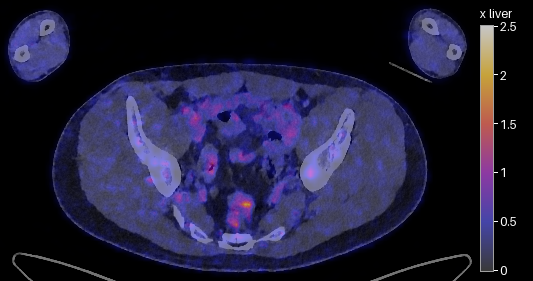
FDG PET/CT, transverse slice; PET fused with CT.
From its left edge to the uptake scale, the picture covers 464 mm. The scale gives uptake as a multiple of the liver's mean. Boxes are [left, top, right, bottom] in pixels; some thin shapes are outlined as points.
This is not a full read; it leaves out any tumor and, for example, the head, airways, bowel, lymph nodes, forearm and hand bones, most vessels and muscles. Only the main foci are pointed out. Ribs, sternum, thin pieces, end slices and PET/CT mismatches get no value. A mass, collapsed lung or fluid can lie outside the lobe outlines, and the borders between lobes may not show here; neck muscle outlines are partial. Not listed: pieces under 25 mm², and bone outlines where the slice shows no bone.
Pelvis.
Left external iliac artery: [290, 113, 300, 131]. Right external iliac artery at [184, 107, 194, 118]. Left external iliac vein: [284, 129, 295, 149]. Right external iliac vein at [190, 119, 203, 140]. Left gluteus maximus, outline 398,169 400,177 392,197 380,211 300,251 290,254 279,251 282,239 297,232 316,213 344,204, mean uptake 0.2 times the liver's. The right gluteus maximus is at outline 87,179 109,185 166,219 194,239 197,244 194,251 168,248 121,225 93,200 88,192, mean uptake 0.2 times the liver's. Left gluteus medius [332, 102, 400, 198]: mean uptake 0.2 times the liver's. Right gluteus medius outline 98,104 107,105 107,134 113,148 155,195 157,200 153,203 118,184 85,178 79,160 79,142 85,119: mean uptake 0.2 times the liver's. Left gluteus minimus [338, 109, 367, 177]: mean uptake 0.2 times the liver's. Right gluteus minimus outline 114,98 121,98 123,102 124,132 146,167 147,177 121,154 111,138 110,105: mean uptake 0.3 times the liver's. The left iliopsoas is at [295, 89, 351, 151], mean uptake 0.3 times the liver's. Right iliopsoas [134, 87, 187, 152]: mean uptake 0.3 times the liver's. Left ilium [300, 108, 354, 191]: mean uptake 0.4 times the liver's. The right ilium is at outline 130,95 138,108 145,136 157,148 172,155 178,164 179,182 172,196 163,196 157,190 148,167 131,145 127,119 127,98 and [174, 206, 182, 225], mean uptake 0.4 times the liver's. Sacrum [217, 227, 284, 249] and [189, 224, 212, 242]: mean uptake 0.4 times the liver's.